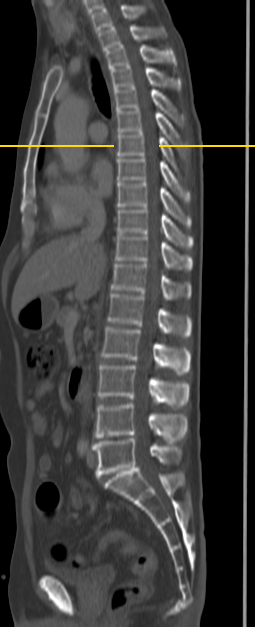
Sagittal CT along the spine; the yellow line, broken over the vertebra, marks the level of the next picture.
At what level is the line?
The slice is at T7.
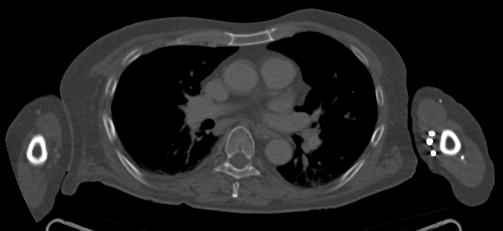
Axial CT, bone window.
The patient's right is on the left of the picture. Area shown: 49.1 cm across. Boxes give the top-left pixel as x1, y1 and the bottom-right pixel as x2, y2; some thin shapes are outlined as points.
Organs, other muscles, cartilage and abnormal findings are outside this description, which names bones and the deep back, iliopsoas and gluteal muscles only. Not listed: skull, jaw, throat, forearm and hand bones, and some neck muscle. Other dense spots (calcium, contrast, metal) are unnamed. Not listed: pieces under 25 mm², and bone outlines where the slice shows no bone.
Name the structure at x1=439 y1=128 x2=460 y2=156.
Left humerus.
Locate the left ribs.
At x1=352 y1=47 x2=368 y2=64 and x1=375 y1=87 x2=382 y2=104 and x1=371 y1=125 x2=384 y2=146 and x1=329 y1=160 x2=364 y2=190.
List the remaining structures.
Right ribs: x1=167 y1=37 x2=183 y2=44 and x1=123 y1=50 x2=140 y2=64 and x1=106 y1=79 x2=116 y2=96 and x1=103 y1=116 x2=114 y2=141 and x1=118 y1=153 x2=148 y2=186
Right humerus: x1=26 y1=133 x2=47 y2=165
Right deep back muscles: x1=195 y1=174 x2=230 y2=195
Sternum: x1=228 y1=29 x2=274 y2=45
T7 vertebra: x1=226 y1=127 x2=253 y2=158 and x1=212 y1=160 x2=259 y2=178
Left deep back muscles: x1=241 y1=179 x2=280 y2=201
Part of T6: x1=232 y1=182 x2=239 y2=196